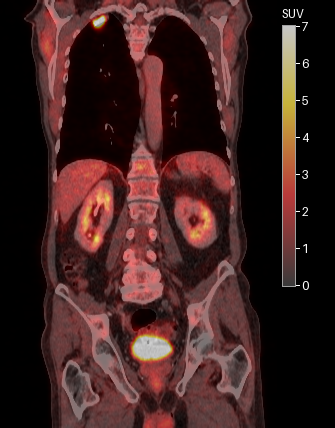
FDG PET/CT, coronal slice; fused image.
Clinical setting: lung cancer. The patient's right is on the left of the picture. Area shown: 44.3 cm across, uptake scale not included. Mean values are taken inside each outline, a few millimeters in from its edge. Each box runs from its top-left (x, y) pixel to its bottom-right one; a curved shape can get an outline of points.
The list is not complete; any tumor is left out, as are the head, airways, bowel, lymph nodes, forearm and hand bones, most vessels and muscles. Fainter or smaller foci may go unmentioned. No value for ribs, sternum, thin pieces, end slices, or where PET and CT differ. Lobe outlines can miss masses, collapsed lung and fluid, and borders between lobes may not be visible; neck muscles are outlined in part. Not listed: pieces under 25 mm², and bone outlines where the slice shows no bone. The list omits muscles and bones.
The plane lies in the back part of the trunk.
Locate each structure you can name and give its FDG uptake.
[{"structure": "urinary bladder", "location": "(130, 330) to (172, 361)", "uptake": "peak above SUV 7, the top of the scale"}, {"structure": "left kidney", "location": "(174, 197) to (216, 249)", "uptake": "SUVmean 2.2, similar to the liver"}, {"structure": "right kidney", "location": "(74, 178) to (112, 252)", "uptake": "SUVmean 2.5, above the liver"}, {"structure": "liver", "location": "(57, 158) to (106, 222)", "uptake": "SUVmean 2.1"}, {"structure": "left lower lobe", "location": "(161, 79) to (228, 164)", "uptake": "SUVmean 0.3, well below the liver"}, {"structure": "right lower lobe", "location": "(57, 75) to (139, 174)", "uptake": "SUVmean 0.3, well below the liver"}, {"structure": "left upper lobe", "location": "(148, 17) to (216, 100)", "uptake": "SUVmean 0.3, well below the liver"}, {"structure": "right upper lobe", "location": "(65, 15) to (134, 106)", "uptake": "SUVmean 0.3, well below the liver"}, {"structure": "spleen", "location": "(176, 150) to (228, 192)", "uptake": "SUVmean 1.8, similar to the liver"}, {"structure": "aorta", "location": "(143, 56) to (162, 149)", "uptake": "SUVmean 1.4, below the liver"}, {"structure": "left iliac vein", "location": "(168, 289) to (178, 305)"}]
Increased uptake in or close to the left kidney lies at (192, 231) to (196, 236) and (203, 212) to (207, 221); brightest of these: peak SUV 4.4 in this picture. On PET there is increased uptake at (84, 218) to (86, 224), (94, 237) to (98, 241) and (104, 195) to (108, 202), in or next to the right kidney (brightest of these: peak SUV 5.0 in this picture).
There is a focus of increased uptake in the chest, right of the midline, next to the right upper lobe and a right rib (peak above SUV 7, the top of the scale), at (92, 15) to (105, 27). Focal uptake at the level of the chest, 15 cm right of the midline, at (44, 41) to (49, 52): peak SUV 3.1 in this picture.